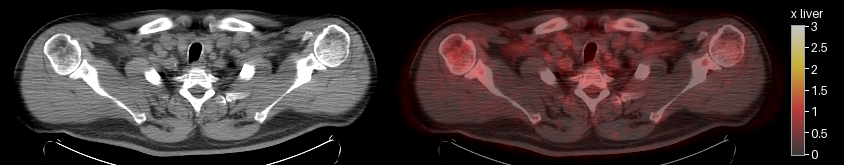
FDG PET/CT, axial slice; CT on the left, PET fused with CT on the right.
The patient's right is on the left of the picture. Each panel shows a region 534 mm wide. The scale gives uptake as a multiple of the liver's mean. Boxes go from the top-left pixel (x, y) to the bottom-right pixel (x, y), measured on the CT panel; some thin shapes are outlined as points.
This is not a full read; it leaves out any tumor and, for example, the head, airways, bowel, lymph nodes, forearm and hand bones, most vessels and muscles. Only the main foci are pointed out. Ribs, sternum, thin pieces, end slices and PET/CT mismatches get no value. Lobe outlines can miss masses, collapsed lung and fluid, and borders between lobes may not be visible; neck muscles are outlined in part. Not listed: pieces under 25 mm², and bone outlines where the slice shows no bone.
The slice passes through the thoracic inlet.
Left lobe of the thyroid: (196, 36) to (212, 52). Right lobe of the thyroid at (178, 35) to (195, 55). The left paraspinal muscles are at (202, 100) to (225, 123), about 0.3 x liver. The right paraspinal muscles are at (168, 97) to (191, 123), about 0.3 x liver. Left clavicle (221, 19) to (253, 31): about 0.5 x liver. Right clavicle, (139, 19) to (170, 33), about 0.6 x liver. Left humerus (314, 25) to (349, 66): about 0.5 x liver. The right humerus is at (44, 33) to (81, 74), about 0.7 x liver. Left scapula outline (310, 53) (313, 53) (325, 68) (313, 69) (309, 81) (289, 91) (262, 120) (257, 119) (255, 114) (282, 95) (292, 84) (296, 76) (295, 58) and (302, 32) to (312, 40): about 0.4 x liver. Right scapula, outline (83, 59) (96, 66) (99, 83) (106, 91) (133, 112) (143, 113) (144, 119) (137, 121) (120, 106) (113, 110) (114, 102) (111, 98) (96, 92) (81, 77) (71, 77) (70, 74), about 0.7 x liver. The vertebrae (parts of two levels) are at (179, 70) to (213, 112) and (217, 96) to (224, 103), about 0.8 x liver. The right rib is at (146, 70) to (160, 84). The left ribs are at (241, 62) to (254, 78) and (225, 93) to (243, 100).